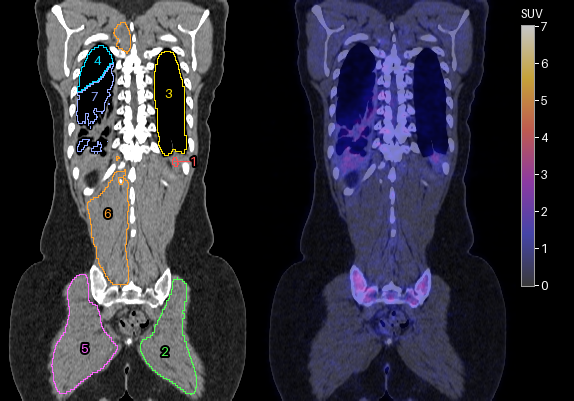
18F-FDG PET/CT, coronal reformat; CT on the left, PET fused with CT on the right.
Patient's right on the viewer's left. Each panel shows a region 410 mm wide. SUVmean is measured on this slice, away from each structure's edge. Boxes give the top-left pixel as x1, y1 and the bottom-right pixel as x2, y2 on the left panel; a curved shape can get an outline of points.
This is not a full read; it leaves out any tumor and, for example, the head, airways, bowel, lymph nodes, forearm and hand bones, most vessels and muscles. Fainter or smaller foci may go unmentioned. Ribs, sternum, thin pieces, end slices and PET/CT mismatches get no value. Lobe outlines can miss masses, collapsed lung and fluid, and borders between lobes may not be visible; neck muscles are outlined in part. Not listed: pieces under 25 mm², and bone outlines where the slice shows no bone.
The plane lies in the back part of the trunk.
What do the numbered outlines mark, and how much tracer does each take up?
1: spleen
2: left gluteus maximus, SUVmean 0.4
3: left lower lobe, SUVmean 0.7
4: right upper lobe, SUVmean 0.5
5: right gluteus maximus, SUVmean 0.4
6: right deep back muscles, SUVmean 0.5
7: right lower lobe, SUVmean 0.7
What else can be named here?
Liver: x1=80 y1=156 x2=95 y2=171
Left deep back muscles: x1=134 y1=156 x2=174 y2=286 and x1=136 y1=21 x2=151 y2=55; SUVmean 0.5
Left ilium: x1=154 y1=268 x2=170 y2=303; SUVmean 2.0
Right ilium: x1=90 y1=264 x2=106 y2=303; SUVmean 2.2
Sacrum and coccyx: x1=101 y1=281 x2=159 y2=306 and x1=127 y1=339 x2=130 y2=344; SUVmean 1.8
Left scapula: outline 205,9 207,9 207,16 201,22 193,36 193,53 195,58 195,68 193,68 191,36 187,33 180,33 179,26 187,32 195,30
Right scapula: outline 54,6 59,7 61,16 69,30 80,28 81,22 85,24 79,31 73,31 68,36 65,52 65,65 68,69 67,76 64,68 66,30 52,12 52,7; SUVmean 0.8
Vertebrae (parts of 14 levels): x1=130 y1=24 x2=132 y2=29 and x1=132 y1=36 x2=134 y2=40 and x1=131 y1=45 x2=135 y2=53 and x1=116 y1=49 x2=123 y2=57 and x1=144 y1=51 x2=151 y2=59 and x1=124 y1=54 x2=139 y2=65 and x1=121 y1=64 x2=148 y2=78 and x1=124 y1=75 x2=129 y2=87 and x1=136 y1=77 x2=146 y2=93 and x1=138 y1=90 x2=145 y2=102 and x1=124 y1=92 x2=129 y2=102 and x1=137 y1=105 x2=148 y2=125 and x1=124 y1=107 x2=131 y2=123 and x1=119 y1=122 x2=150 y2=143 and x1=118 y1=142 x2=149 y2=160 and x1=118 y1=161 x2=123 y2=168 and x1=128 y1=167 x2=134 y2=181 and x1=129 y1=187 x2=134 y2=203 and x1=130 y1=206 x2=134 y2=222 and x1=131 y1=230 x2=134 y2=235; SUVmean 1.6
Right ribs: x1=85 y1=34 x2=106 y2=44 and x1=110 y1=47 x2=117 y2=55 and x1=79 y1=51 x2=88 y2=61 and x1=116 y1=60 x2=121 y2=68 and x1=73 y1=69 x2=78 y2=78 and x1=118 y1=77 x2=123 y2=83 and x1=71 y1=86 x2=76 y2=98 and x1=118 y1=90 x2=123 y2=100 and x1=70 y1=105 x2=74 y2=117 and x1=117 y1=107 x2=123 y2=113 and x1=115 y1=122 x2=121 y2=128 and x1=69 y1=124 x2=74 y2=136 and x1=112 y1=139 x2=119 y2=147 and x1=68 y1=146 x2=72 y2=156 and x1=103 y1=165 x2=114 y2=179 and x1=74 y1=167 x2=78 y2=177 and x1=84 y1=187 x2=92 y2=194
Left ribs: x1=162 y1=36 x2=174 y2=40 and x1=171 y1=47 x2=182 y2=55 and x1=151 y1=49 x2=161 y2=55 and x1=180 y1=62 x2=187 y2=72 and x1=146 y1=64 x2=152 y2=68 and x1=144 y1=77 x2=151 y2=83 and x1=183 y1=79 x2=189 y2=89 and x1=144 y1=90 x2=151 y2=98 and x1=185 y1=97 x2=191 y2=108 and x1=146 y1=105 x2=153 y2=115 and x1=187 y1=114 x2=191 y2=126 and x1=148 y1=124 x2=156 y2=130 and x1=188 y1=139 x2=192 y2=151 and x1=150 y1=142 x2=158 y2=153 and x1=183 y1=163 x2=187 y2=173